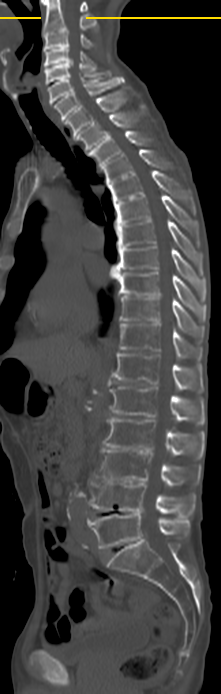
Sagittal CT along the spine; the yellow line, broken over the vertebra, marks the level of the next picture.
The line runs through the body of C2.
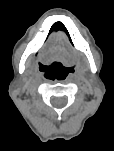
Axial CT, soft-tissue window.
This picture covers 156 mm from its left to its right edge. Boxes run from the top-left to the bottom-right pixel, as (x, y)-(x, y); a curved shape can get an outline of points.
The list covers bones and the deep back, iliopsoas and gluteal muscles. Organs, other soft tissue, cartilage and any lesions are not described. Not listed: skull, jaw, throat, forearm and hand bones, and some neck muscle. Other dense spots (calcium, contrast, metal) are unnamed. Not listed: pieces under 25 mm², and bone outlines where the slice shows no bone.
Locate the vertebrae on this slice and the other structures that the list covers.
Labeled structures:
- C2 vertebra: (39, 84)-(76, 106) and (55, 108)-(64, 119)